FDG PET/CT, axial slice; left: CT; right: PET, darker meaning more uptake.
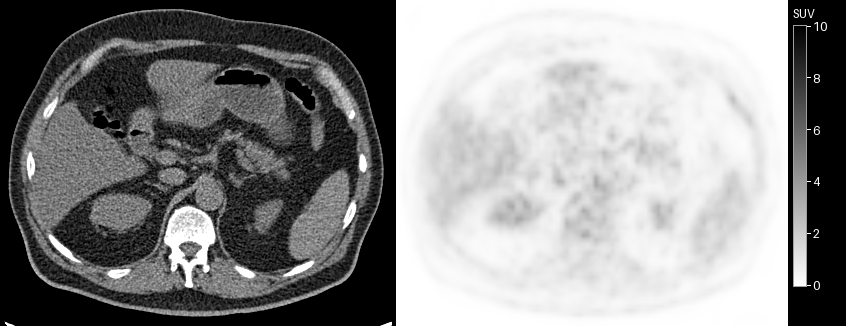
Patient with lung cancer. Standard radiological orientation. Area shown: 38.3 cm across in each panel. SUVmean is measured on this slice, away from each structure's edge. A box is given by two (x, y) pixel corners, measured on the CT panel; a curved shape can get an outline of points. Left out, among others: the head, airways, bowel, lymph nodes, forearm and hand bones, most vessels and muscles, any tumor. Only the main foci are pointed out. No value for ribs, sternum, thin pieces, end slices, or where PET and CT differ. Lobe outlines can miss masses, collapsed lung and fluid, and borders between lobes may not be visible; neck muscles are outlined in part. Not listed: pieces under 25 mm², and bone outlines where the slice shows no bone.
Abdominal level.
The left adrenal gland is at (228, 173)-(252, 187). The right adrenal gland is at (152, 183)-(167, 190). The left kidney is at (255, 199)-(281, 232), SUVmean 2.3, above the liver. The right kidney is at (90, 193)-(151, 230), SUVmean 2.4, above the liver. Liver (35, 102)-(146, 225) and (145, 60)-(217, 122): SUVmean 1.8. Pancreas, outline (236, 133) (260, 143) (272, 150) (275, 157) (284, 159) (288, 178) (281, 178) (274, 170) (261, 172) (233, 138) (232, 134), SUVmean 1.6, similar to the liver. The spleen is at (289, 170)-(349, 259), SUVmean 1.6, similar to the liver. Stomach (184, 66)-(289, 139) and (133, 108)-(147, 124): SUVmean 0.7, well below the liver. Aorta (195, 176)-(223, 210): SUVmean 2.2, above the liver. The inferior vena cava is at (159, 168)-(186, 184), SUVmean 1.4, below the liver. Portal and splenic vein, (156, 150)-(177, 164) and (238, 154)-(252, 170), SUVmean 1.4, below the liver. Left deep back muscles (195, 263)-(257, 295): SUVmean 0.8. The right deep back muscles are at (121, 262)-(181, 290), SUVmean 0.8. The vertebrae (parts of two levels) are at (164, 206)-(214, 272) and (175, 257)-(203, 286), SUVmean 2.1. Right ribs at (44, 97)-(57, 116) and (27, 151)-(34, 176) and (48, 234)-(78, 261) and (107, 270)-(127, 276). Left ribs at (359, 154)-(364, 170) and (344, 202)-(355, 227) and (285, 260)-(314, 275) and (236, 267)-(254, 276).